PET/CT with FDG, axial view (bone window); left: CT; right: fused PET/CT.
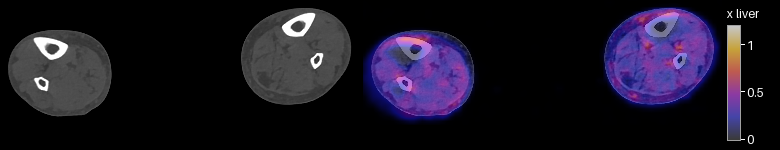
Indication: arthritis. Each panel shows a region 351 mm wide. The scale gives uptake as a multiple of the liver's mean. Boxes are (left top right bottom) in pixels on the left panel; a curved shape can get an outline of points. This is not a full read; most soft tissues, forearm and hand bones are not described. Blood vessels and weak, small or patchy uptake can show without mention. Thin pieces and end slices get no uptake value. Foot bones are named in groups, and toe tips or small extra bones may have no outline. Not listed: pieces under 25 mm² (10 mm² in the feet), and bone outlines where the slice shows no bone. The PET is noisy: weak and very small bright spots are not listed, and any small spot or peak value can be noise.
Lower legs.
Left fibula: (311 52 324 68). Right fibula: (33 76 49 91). The left tibia is at (282 12 316 37), mean uptake 0.1 times the liver's. Right tibia, (33 35 67 60), mean uptake 0.3 times the liver's.